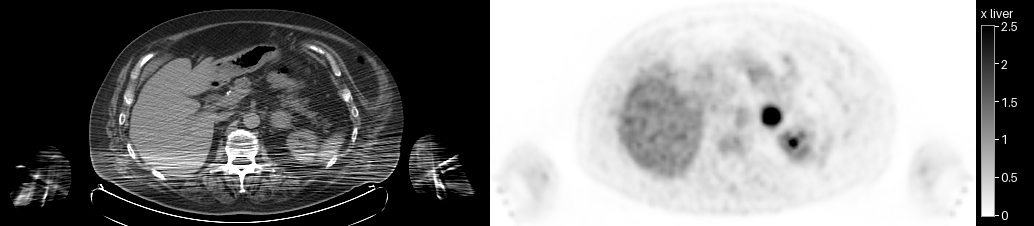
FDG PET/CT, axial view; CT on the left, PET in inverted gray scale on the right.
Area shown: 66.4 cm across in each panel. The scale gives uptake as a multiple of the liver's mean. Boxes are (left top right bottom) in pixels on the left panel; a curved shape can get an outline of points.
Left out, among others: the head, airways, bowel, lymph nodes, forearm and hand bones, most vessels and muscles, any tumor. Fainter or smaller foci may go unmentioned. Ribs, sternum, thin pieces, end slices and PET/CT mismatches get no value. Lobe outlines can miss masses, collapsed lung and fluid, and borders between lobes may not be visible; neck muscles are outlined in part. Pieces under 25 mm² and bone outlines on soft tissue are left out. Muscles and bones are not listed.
The slice passes through the abdomen.
Left kidney (286 130 316 162): mean uptake 1.4 times the liver's. The liver is at (130 58 215 176), mean uptake on this slice 1.0 times the whole liver's mean. Pancreas, outline 288,91 301,98 306,103 307,109 314,111 315,116 318,117 313,120 285,104 280,96 287,95 and (230 77 250 92), mean uptake 0.5 times the liver's. Spleen, (316 133 344 162), mean uptake 0.5 times the liver's. The stomach is at (210 43 281 80), mean uptake 0.5 times the liver's. Aorta, (244 113 259 128), mean uptake 0.8 times the liver's. The inferior vena cava is at (215 111 231 121). The portal and splenic vein is at (215 88 250 105).
Increased uptake in or close to the left kidney lies at (299 139 306 146); peak over 2.5 x liver, where the scale ends.
There is also increased uptake at (273 107 290 124) (peak over 2.5 x liver, where the scale ends).